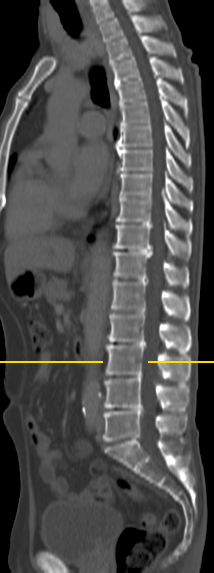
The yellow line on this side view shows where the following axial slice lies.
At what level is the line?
The line crosses the L3 vertebral body.
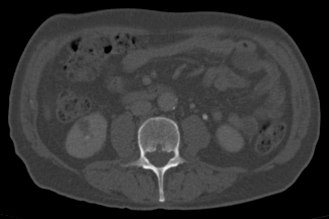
CT, axial slice, bone window.
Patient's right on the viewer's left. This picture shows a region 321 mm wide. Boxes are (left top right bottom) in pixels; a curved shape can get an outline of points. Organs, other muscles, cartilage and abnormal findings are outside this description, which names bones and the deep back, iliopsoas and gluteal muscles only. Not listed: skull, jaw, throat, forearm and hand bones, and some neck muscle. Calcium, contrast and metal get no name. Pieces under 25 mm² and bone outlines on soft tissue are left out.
Anatomy:
L3 vertebra: (131 117 184 201)
Left deep back muscles: (166 168 228 199)
Right deep back muscles: (89 171 156 199)
Left psoas: (182 117 208 155)
Right psoas: (111 114 133 156)